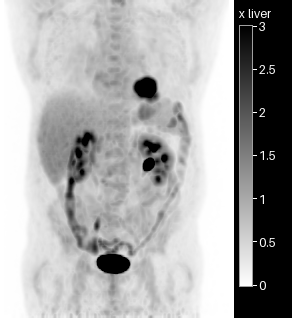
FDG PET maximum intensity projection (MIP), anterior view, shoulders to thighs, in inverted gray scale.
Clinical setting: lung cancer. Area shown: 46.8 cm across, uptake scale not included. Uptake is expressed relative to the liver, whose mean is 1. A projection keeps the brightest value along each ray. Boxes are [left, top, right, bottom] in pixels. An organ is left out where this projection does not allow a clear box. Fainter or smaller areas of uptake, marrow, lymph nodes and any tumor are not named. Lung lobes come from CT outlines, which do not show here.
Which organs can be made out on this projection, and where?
The liver is at [37, 94, 135, 195], projected value about 1.1 x the liver's mean. Right kidney [55, 127, 100, 183]: peak above 3 times the liver's mean, the top of the scale. Left kidney, [133, 132, 174, 188], peak above 3 times the liver's mean, the top of the scale. Urinary bladder, [95, 252, 130, 275], peak above 3 times the liver's mean, the top of the scale.
Increased uptake in the left lung field, in or next to the left lower lobe covers [132, 75, 159, 103] (peak above 3 times the liver's mean, the top of the scale).
Further areas of uptake project over the abdomen or pelvis at [65, 175, 75, 200], [90, 239, 97, 253], [67, 209, 73, 220], [68, 150, 73, 168], [93, 219, 98, 230] and [73, 174, 83, 180]; brightest of these: peak above 3 times the liver's mean, the top of the scale.